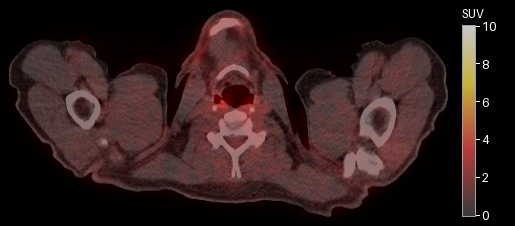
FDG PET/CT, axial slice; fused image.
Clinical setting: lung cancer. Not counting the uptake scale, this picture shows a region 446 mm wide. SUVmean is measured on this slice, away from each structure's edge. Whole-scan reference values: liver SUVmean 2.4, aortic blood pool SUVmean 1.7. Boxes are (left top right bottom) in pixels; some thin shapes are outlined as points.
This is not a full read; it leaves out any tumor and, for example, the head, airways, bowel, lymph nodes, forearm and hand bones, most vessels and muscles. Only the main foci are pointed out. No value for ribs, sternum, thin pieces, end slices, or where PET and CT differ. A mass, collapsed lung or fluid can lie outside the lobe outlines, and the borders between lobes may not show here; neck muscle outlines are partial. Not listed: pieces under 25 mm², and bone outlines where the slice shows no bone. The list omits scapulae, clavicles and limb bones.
Level of the middle cervical spine.
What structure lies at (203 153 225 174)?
Right deep back muscles (part), SUVmean 1.3.
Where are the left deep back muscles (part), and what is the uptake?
At (243 150 267 175); SUVmean 1.3.
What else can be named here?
Cervical vertebrae (parts of two levels): (225 110 245 121) and outline 248,119 252,133 264,132 265,135 261,143 256,146 249,144 237,156 238,177 231,153 222,144 215,148 208,133 219,133 220,121 224,122 225,129 230,132 223,134 222,138 236,150 249,138 247,134 237,132 245,128